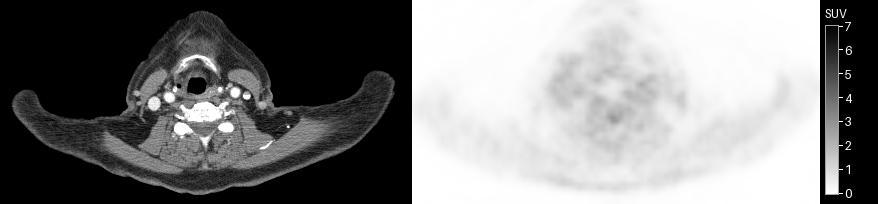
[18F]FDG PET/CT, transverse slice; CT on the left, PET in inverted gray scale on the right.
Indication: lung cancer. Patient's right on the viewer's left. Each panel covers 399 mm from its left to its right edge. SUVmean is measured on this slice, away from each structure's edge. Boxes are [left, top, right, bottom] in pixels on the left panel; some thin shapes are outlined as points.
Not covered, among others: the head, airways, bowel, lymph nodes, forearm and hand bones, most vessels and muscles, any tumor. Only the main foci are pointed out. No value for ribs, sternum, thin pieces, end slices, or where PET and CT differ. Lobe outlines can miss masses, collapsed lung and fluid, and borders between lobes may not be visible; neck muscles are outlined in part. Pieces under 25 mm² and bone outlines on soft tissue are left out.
Level of the middle cervical spine.
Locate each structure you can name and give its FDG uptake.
On this slice:
- Left deep back muscles (part): [216, 140, 233, 159]
- Cervical vertebrae (parts of two levels): [176, 102, 226, 121] and [224, 111, 233, 115] and [174, 123, 187, 130] and [219, 125, 232, 132] and [179, 128, 192, 135]; SUVmean 2.1